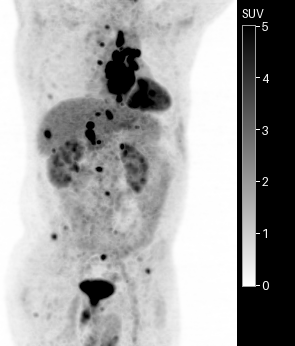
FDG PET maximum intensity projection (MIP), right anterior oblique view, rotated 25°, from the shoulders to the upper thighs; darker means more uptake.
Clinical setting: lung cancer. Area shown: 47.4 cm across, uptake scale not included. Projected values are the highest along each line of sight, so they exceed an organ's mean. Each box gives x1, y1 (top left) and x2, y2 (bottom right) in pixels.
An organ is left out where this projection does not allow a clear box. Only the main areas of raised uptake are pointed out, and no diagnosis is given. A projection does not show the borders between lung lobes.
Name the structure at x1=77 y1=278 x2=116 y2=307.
Bladder, peak above the display maximum of SUV 5.
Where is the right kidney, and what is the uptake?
At x1=45 y1=138 x2=91 y2=195; peak above the display maximum of SUV 5.
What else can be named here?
Heart: x1=105 y1=71 x2=171 y2=112; peak above the display maximum of SUV 5
Liver: x1=38 y1=97 x2=154 y2=160; around SUV 2.7 as projected
Left kidney: x1=117 y1=141 x2=154 y2=199; SUV up to 4.9 here
An area of increased uptake lies in the chest, left of the midline, covering x1=101 y1=45 x2=141 y2=103; peak above the display maximum of SUV 5. There is a focus of increased uptake over the right adrenal (peak above the display maximum of SUV 5), at x1=84 y1=129 x2=96 y2=145. Focal uptake over the spine, at x1=85 y1=121 x2=95 y2=128: peak above the display maximum of SUV 5. A focus of increased uptake lies in the chest, left of the midline, at x1=115 y1=29 x2=126 y2=48; peak above the display maximum of SUV 5. There is a focus of increased uptake over the spine (peak above the display maximum of SUV 5), at x1=95 y1=166 x2=103 y2=172. Focal uptake in the lower chest or upper abdomen, left of the midline, at x1=105 y1=108 x2=113 y2=120: peak above the display maximum of SUV 5.
Further areas of uptake project over the abdomen or pelvis at x1=43 y1=129 x2=51 y2=139 and x1=81 y1=311 x2=90 y2=319; brightest of these: peak above the display maximum of SUV 5.